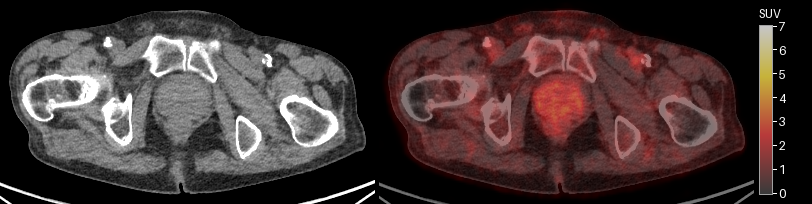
18F-FDG PET/CT, axial slice; CT on the left, PET fused with CT on the right.
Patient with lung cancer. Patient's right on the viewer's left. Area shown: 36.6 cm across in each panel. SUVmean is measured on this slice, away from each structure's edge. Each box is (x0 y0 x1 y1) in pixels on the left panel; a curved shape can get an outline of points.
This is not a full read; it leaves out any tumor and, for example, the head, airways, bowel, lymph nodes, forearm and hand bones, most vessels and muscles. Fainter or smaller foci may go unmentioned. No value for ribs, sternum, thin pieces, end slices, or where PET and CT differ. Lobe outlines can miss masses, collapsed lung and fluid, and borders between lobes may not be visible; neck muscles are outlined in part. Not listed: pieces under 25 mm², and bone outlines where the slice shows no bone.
Pelvic level.
Right femoral artery at (104 38 113 46). Right femoral vein: (115 41 122 49). Left gluteus maximus (198 146 313 174): SUVmean 0.9. The right gluteus maximus is at (41 127 160 172), SUVmean 0.9. The left iliopsoas is at (276 68 301 90), SUVmean 0.9. The right iliopsoas is at (65 46 97 67), SUVmean 0.8. Left pubic bone (188 41 218 82): SUVmean 1.4. Left ischium (235 115 260 157): SUVmean 1.1. The right pubic bone is at (143 36 185 76), SUVmean 1.4. Right ischium, (102 95 131 145), SUVmean 1.1. Left femur, (279 94 337 147), SUVmean 0.5. Right femur, (22 72 110 121), SUVmean 0.6.